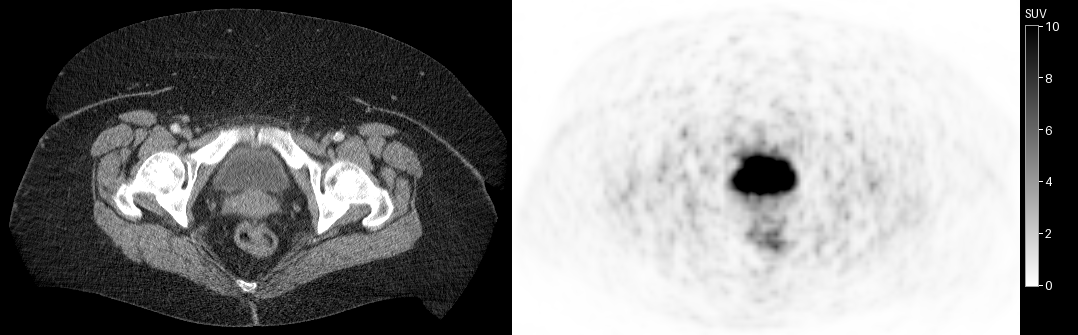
PET/CT with FDG, axial slice; left: CT; right: PET, darker meaning more uptake.
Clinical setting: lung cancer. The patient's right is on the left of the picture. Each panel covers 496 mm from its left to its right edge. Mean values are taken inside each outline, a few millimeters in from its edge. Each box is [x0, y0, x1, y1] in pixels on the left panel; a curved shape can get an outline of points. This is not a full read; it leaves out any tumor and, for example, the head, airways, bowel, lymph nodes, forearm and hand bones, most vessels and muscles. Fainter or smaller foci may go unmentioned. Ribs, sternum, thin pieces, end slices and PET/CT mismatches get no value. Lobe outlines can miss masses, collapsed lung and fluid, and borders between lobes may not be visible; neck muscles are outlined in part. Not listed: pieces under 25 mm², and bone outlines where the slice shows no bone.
Pelvis.
The urinary bladder is at [214, 145, 287, 190], peak over SUV 10, where the scale ends. Left femoral artery: [333, 132, 344, 140]. Right femoral artery at [171, 124, 179, 132]. Left femoral vein: [322, 135, 330, 145]. Right femoral vein at [180, 129, 192, 137]. Left gluteus maximus outline 404,218 412,218 418,229 412,242 404,248 386,256 331,269 289,291 270,291 271,283 282,270 322,241 378,232: SUVmean about 0.9. Right gluteus maximus, outline 105,213 123,223 159,227 183,238 203,253 223,275 226,281 223,291 213,291 183,274 123,251 100,225 100,218, SUVmean about 0.9. Right gluteus medius: [99, 176, 115, 205]. Left iliopsoas, [337, 138, 373, 172], SUVmean about 1.1. The right iliopsoas is at [147, 127, 173, 146], SUVmean about 1.0. The left acetabulum, ischium and pubic bone are at outline 267,127 289,132 295,145 321,167 321,191 326,189 347,204 346,211 324,231 317,232 319,206 307,164 293,168 279,152 260,143 259,132, SUVmean about 1.9. The right hip bone is at outline 234,127 250,127 252,137 237,142 218,162 198,167 186,203 187,225 180,225 157,202 157,195 172,192 184,184 188,179 187,156 212,143 222,130, SUVmean about 1.9. Coccyx or lowest sacrum: [237, 280, 255, 291]. Left femur [324, 161, 392, 228]: SUVmean about 1.5. Right femur [115, 152, 184, 218]: SUVmean about 1.6.
Increased uptake in or close to the urinary bladder lies at [217, 148, 285, 203]; peak over SUV 10, where the scale ends.
There is increased uptake outside the named organs at [252, 230, 270, 250] (peak SUV 7.2 in this picture).